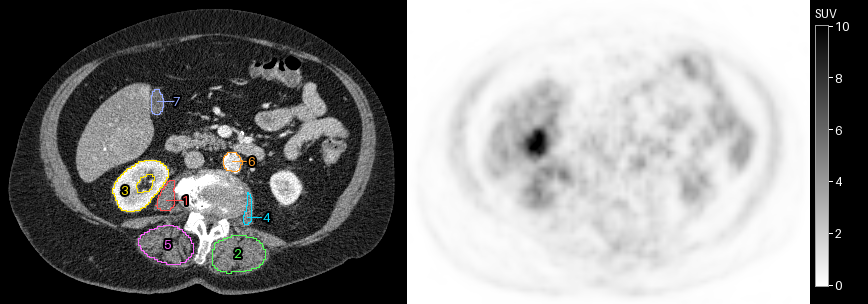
FDG PET/CT, transverse slice; left: CT; right: PET, darker meaning more uptake.
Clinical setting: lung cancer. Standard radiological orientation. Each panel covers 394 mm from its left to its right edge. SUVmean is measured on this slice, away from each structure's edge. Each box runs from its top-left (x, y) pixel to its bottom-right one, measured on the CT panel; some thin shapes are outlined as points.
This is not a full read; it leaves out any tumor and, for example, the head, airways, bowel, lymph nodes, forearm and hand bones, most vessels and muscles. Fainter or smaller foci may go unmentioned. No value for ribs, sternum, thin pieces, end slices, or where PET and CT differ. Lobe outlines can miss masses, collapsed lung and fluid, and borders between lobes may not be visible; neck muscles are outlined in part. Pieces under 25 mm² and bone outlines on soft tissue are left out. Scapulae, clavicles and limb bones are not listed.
Abdomen.
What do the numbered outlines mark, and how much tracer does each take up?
1: right psoas, SUVmean 1.4
2: left deep back muscles, SUVmean 1.3
3: right kidney, SUVmean 3.7, above the liver
4: left psoas
5: right deep back muscles, SUVmean 0.9
6: aorta, SUVmean 3.2, above the liver
7: gallbladder
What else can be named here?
Left kidney: (271, 171) to (302, 205); SUVmean 2.9, similar to the liver
Liver: (75, 83) to (153, 182); SUVmean 2.6
Pancreas: (194, 132) to (223, 148); SUVmean 1.4, below the liver
Inferior vena cava: (184, 151) to (203, 167); SUVmean 2.0, below the liver
Vertebrae (parts of two levels): (175, 174) to (226, 208) and (184, 212) to (202, 230) and (218, 218) to (228, 236) and (194, 220) to (223, 264)
Increased uptake in or close to the right kidney lies at (125, 181) to (133, 199), (136, 169) to (143, 174) and (152, 171) to (160, 178); highest among them: peak SUV 5.1 in this picture.
There is also increased uptake at (111, 125) to (143, 160) (peak above SUV 10, the top of the scale).